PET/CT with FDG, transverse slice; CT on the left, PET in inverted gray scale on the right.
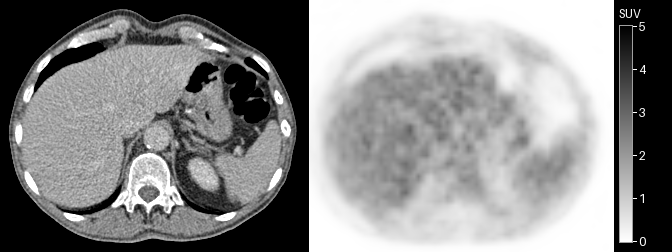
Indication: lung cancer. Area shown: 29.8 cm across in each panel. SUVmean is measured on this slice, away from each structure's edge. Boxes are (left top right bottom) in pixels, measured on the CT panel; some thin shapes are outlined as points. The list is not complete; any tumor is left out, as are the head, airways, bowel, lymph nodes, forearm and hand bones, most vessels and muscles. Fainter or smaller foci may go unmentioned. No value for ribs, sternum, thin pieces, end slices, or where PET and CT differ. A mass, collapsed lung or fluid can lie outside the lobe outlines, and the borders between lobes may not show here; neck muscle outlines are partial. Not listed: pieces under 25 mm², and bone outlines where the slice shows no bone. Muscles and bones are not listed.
Level of the lung bases and upper abdomen.
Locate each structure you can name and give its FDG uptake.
On this slice:
- Left adrenal gland: (183 138 196 151)
- Left kidney: (188 158 218 191)
- Liver: (23 44 207 208); SUVmean 2.0
- Right lower lobe: (37 61 57 85)
- Right middle lobe: (52 44 101 66)
- Left upper lobe: (248 59 258 66)
- Spleen: (215 119 281 202); SUVmean 1.8, similar to the liver
- Stomach: (183 59 231 140); SUVmean 1.1, below the liver
- Aorta: (143 126 170 149); SUVmean 1.8, similar to the liver
- Inferior vena cava: (120 123 134 135)
- Portal and splenic vein: (234 146 241 154)